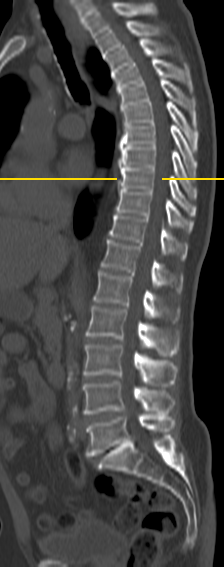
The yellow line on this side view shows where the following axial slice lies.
The slice is at T9.
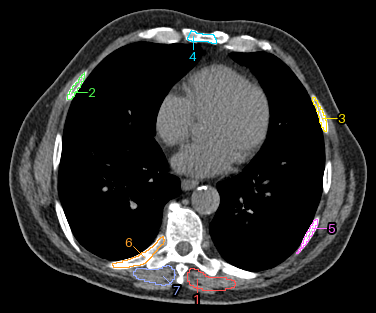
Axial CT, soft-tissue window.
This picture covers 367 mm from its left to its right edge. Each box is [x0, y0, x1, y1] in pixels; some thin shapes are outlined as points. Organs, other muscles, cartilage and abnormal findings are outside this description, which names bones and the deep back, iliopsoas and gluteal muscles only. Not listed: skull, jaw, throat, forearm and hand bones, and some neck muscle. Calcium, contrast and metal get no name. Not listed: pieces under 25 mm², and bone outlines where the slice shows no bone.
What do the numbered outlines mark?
1: left deep back muscles
2: right 6th rib
3: left 6th rib
4: sternum
5: left 8th rib
6: right 9th rib
7: right deep back muscles
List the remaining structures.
Part of T8: [176, 263, 186, 275]
T9 vertebra: [147, 206, 215, 275]
Left 7th rib: [323, 163, 329, 193]
Left 9th rib: outline 213,258 242,271 251,272 254,276 244,278 243,276 227,273 221,268 217,268 212,260
Right 7th rib: [53, 135, 61, 170]
Right 8th rib: [56, 205, 80, 251]